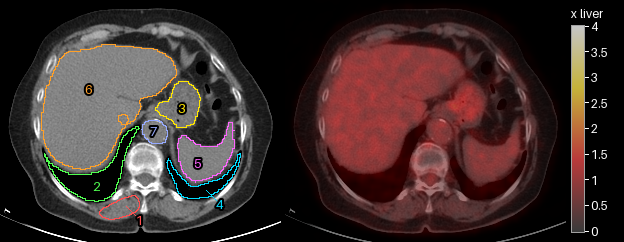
[18F]FDG PET/CT, transverse slice; CT on the left, PET fused with CT on the right.
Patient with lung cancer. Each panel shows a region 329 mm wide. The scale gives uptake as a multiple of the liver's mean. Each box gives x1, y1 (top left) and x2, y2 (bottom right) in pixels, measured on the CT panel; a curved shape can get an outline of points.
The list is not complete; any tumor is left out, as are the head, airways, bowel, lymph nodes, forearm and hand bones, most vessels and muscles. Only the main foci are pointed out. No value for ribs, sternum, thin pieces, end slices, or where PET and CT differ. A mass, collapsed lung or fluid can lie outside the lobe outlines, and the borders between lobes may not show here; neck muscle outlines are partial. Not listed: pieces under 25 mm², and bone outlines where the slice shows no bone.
Lower chest and upper abdomen.
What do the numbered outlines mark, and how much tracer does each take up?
1: right deep back muscles, mean uptake 0.4 times the liver's
2: right lower lobe, mean uptake 0.5 times the liver's
3: stomach, mean uptake 1.2 times the liver's
4: left lower lobe
5: spleen, mean uptake 0.8 times the liver's
6: liver, here 1.0 times the whole liver's mean
7: aorta, mean uptake 0.9 times the liver's
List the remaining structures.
Inferior vena cava: x1=119 y1=115 x2=127 y2=123
Left deep back muscles: x1=149 y1=196 x2=195 y2=218; mean uptake 0.4 times the liver's
Vertebrae (parts of three levels): x1=130 y1=143 x2=157 y2=154 and x1=128 y1=156 x2=161 y2=178 and x1=126 y1=180 x2=164 y2=195 and x1=141 y1=201 x2=146 y2=212
Right ribs: x1=38 y1=89 x2=42 y2=101 and x1=34 y1=118 x2=39 y2=138 and x1=51 y1=175 x2=85 y2=205 and x1=112 y1=190 x2=122 y2=199
Left ribs: x1=233 y1=89 x2=240 y2=101 and x1=241 y1=121 x2=245 y2=141 and x1=209 y1=179 x2=234 y2=202 and x1=171 y1=191 x2=181 y2=200